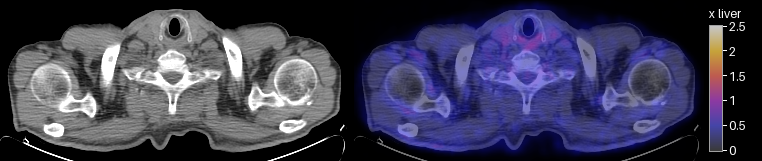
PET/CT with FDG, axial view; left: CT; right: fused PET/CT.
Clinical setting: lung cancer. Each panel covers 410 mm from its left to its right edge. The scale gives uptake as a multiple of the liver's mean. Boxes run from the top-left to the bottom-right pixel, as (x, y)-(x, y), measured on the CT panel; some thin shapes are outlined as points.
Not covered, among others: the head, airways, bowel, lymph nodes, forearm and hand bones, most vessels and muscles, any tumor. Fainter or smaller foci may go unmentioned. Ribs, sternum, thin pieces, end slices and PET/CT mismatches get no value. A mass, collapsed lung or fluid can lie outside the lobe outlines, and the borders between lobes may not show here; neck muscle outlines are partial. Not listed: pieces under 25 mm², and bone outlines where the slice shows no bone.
Level of the thoracic inlet.
Structures:
- Left paraspinal muscles: (179, 90)-(201, 116); about 0.3 x liver
- Right paraspinal muscles: (142, 88)-(165, 115); about 0.3 x liver
- Left clavicle: (224, 40)-(241, 80); about 0.2 x liver
- Right clavicle: (102, 47)-(117, 86)
- Left humerus: (274, 58)-(316, 107); about 0.1 x liver
- Right humerus: (30, 63)-(71, 109); about 0.2 x liver
- Left scapula: (248, 85)-(283, 109) and (280, 119)-(304, 132); about 0.3 x liver
- Right scapula: (60, 92)-(96, 116) and (43, 123)-(63, 136); about 0.3 x liver
- Vertebrae (parts of two levels): (157, 51)-(185, 70) and outline (182, 67) (191, 73) (204, 73) (208, 80) (194, 82) (182, 90) (176, 98) (172, 114) (169, 112) (166, 91) (154, 83) (139, 82) (136, 78) (140, 72) (157, 72) (167, 83) (174, 85) (183, 77) (184, 74) (179, 70); about 0.5 x liver
- Right rib: (124, 68)-(144, 78)
- Left rib: (204, 70)-(219, 78)